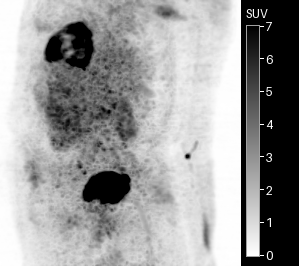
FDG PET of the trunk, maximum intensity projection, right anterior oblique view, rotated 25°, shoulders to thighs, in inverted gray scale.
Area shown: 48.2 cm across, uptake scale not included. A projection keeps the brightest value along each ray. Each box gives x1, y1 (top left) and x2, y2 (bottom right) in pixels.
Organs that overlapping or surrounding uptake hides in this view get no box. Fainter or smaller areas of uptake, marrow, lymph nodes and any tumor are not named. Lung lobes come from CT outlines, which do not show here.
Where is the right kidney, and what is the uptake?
At x1=39 y1=74 x2=77 y2=135; peak SUV 6.9 in this picture.
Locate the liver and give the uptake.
At x1=30 y1=58 x2=139 y2=150; projected value about SUV 4.1.
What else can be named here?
Left kidney: x1=103 y1=88 x2=141 y2=144; peak SUV 6.3 in this picture
Urinary bladder: x1=80 y1=169 x2=132 y2=206; peak above SUV 7, the top of the scale
Increased uptake in the chest, right of the midline covers x1=43 y1=20 x2=96 y2=70 (peak above SUV 7, the top of the scale). There is a focus of increased uptake over the liver (peak above SUV 7, the top of the scale), at x1=99 y1=105 x2=110 y2=112. There is a focus of increased uptake over the liver (peak SUV 5.7 in this picture), at x1=67 y1=135 x2=75 y2=142. A focus of increased uptake lies in the chest, left of the midline, at x1=160 y1=10 x2=172 y2=17; peak SUV 5.2 in this picture.
Further areas of uptake project over the abdomen or pelvis at x1=118 y1=166 x2=126 y2=171; peak SUV 5.8 in this picture.